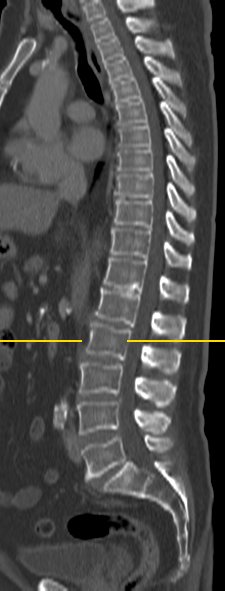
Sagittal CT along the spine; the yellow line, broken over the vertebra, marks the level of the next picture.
The slice is at L2.
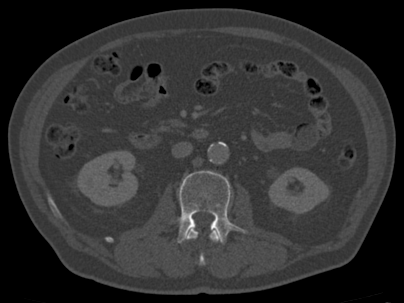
Axial CT, bone window.
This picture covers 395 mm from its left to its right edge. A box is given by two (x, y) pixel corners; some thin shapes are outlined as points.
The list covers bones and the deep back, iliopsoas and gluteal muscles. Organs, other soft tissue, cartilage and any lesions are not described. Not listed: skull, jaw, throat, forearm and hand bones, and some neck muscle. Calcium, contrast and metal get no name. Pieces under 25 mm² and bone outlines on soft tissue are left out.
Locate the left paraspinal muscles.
At (210, 234)-(283, 275).
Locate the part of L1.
At (187, 228)-(197, 238) and (210, 231)-(217, 239).
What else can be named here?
Right paraspinal muscles: (118, 236)-(195, 275)
Right rib 12: (105, 237)-(112, 241)
Right rib 11: (47, 194)-(60, 216)
Left psoas muscle: (235, 186)-(251, 222)
Right psoas muscle: (155, 188)-(174, 222)
L2: (178, 171)-(246, 242)